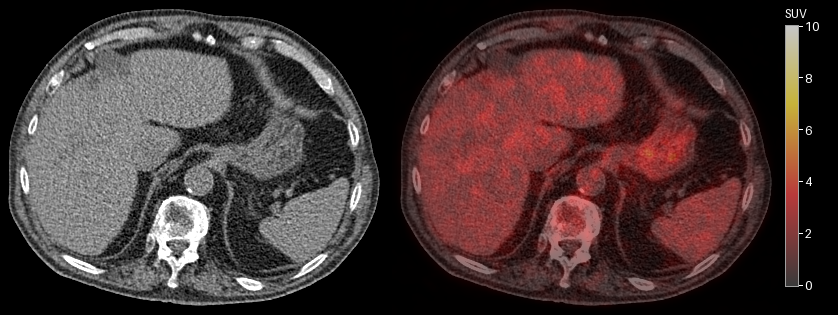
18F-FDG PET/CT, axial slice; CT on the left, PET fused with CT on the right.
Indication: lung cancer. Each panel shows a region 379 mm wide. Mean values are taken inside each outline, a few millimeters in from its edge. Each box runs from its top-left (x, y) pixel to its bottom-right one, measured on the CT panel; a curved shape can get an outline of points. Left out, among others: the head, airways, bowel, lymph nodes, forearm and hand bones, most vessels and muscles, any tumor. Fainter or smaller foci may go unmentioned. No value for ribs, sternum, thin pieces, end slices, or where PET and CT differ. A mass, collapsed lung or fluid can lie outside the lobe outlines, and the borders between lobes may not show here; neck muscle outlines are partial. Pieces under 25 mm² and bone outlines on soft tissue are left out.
Abdominal level.
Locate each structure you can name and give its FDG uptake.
Structures:
Liver: (28, 49) to (233, 255); SUVmean 2.2
Spleen: (259, 177) to (348, 261); SUVmean 2.1
Stomach: (219, 111) to (304, 179); SUVmean 2.8; in or next to it: peak SUV 4.7 in this picture
Aorta: (185, 166) to (213, 196); SUVmean 2.1
Inferior vena cava: (134, 142) to (170, 170); SUVmean 1.9
Left deep back muscles: (182, 266) to (230, 293); SUVmean 0.8
Right deep back muscles: (117, 263) to (167, 285); SUVmean 0.8
Vertebrae (parts of two levels): (152, 197) to (207, 256) and outline (160, 256) (173, 257) (176, 260) (185, 256) (196, 257) (196, 259) (185, 262) (181, 269) (175, 272) (176, 285) (172, 287) (168, 285) (172, 275) (171, 265) (167, 259) (160, 258); SUVmean 2.2
Right ribs: (48, 76) to (61, 88) and (28, 115) to (36, 133) and (22, 168) to (28, 193) and (148, 236) to (154, 249) and (65, 256) to (104, 273)
Left ribs: (320, 79) to (333, 93) and (348, 123) to (358, 145) and (349, 185) to (359, 210) and (293, 254) to (325, 278) and (236, 277) to (261, 288)